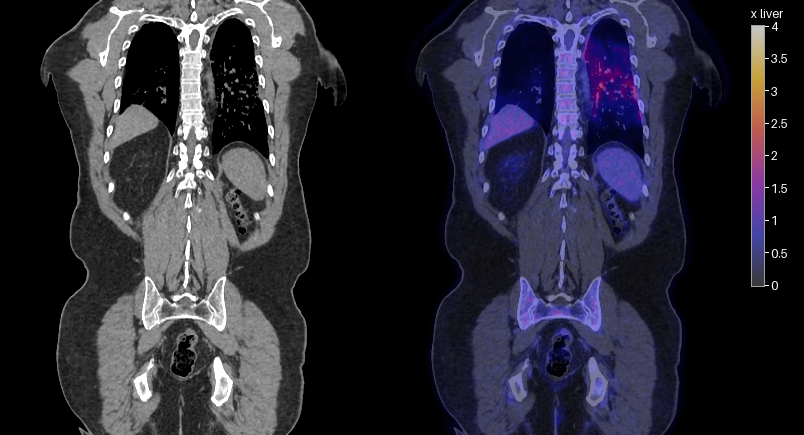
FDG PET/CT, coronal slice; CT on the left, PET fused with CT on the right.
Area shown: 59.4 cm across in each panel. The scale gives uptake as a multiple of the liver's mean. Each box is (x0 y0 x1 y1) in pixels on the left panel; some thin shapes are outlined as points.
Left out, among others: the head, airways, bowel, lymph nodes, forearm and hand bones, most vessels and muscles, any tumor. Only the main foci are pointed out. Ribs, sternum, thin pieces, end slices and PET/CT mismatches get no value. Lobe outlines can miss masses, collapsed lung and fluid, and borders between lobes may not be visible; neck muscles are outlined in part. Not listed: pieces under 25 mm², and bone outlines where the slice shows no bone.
The plane lies in the back part of the trunk.
The liver is at (110 107 157 148), mean uptake on this slice 1.0 times the whole liver's mean. The left lower lobe is at (212 107 267 156) and outline 226,63 234,63 235,67 237,64 240,72 244,68 244,64 249,64 255,72 255,80 257,81 253,86 255,88 253,92 255,96 252,93 254,90 252,86 248,82 244,84 240,82 238,80 239,76 236,74 237,70 232,65 226,65 and (215 79 221 88) and (233 85 238 90) and (252 100 258 103) and (210 51 214 59) and (212 69 214 75) and (215 94 219 96), mean uptake 0.4 times the liver's outside the foci. Right lower lobe, (121 53 178 135), mean uptake 0.4 times the liver's. The left upper lobe is at (213 21 254 66), mean uptake 0.5 times the liver's. Right upper lobe, (127 23 176 69), mean uptake 0.3 times the liver's. Spleen (221 149 264 200): mean uptake 0.8 times the liver's. The aorta is at (205 70 214 99). Left deep back muscles (190 186 226 295) and (197 0 214 20): mean uptake 0.2 times the liver's. Right deep back muscles (144 193 185 293) and (170 0 190 21): mean uptake 0.2 times the liver's. Left gluteus maximus (233 303 279 434): mean uptake 0.2 times the liver's. Right gluteus maximus, (98 294 152 434), mean uptake 0.3 times the liver's. Left gluteus medius (226 281 243 336): mean uptake 0.2 times the liver's. Right gluteus medius (134 283 143 307): mean uptake 0.2 times the liver's. Left ilium (207 277 226 330): mean uptake 0.9 times the liver's. The left hip bone is at (211 356 232 406), mean uptake 0.5 times the liver's. Right ilium, (141 277 160 329), mean uptake 0.9 times the liver's. Right ischium (134 359 152 400): mean uptake 0.4 times the liver's. Sacrum, (156 297 213 323) and (172 293 197 299), mean uptake 0.8 times the liver's. Left scapula: outline 233,0 256,1 257,3 258,1 262,0 269,0 264,4 262,8 265,12 267,12 266,14 271,21 273,28 273,36 280,38 279,46 272,46 272,28 265,13 253,3 235,2. The right scapula is at outline 111,7 116,7 119,10 144,9 143,12 128,12 120,19 109,37 107,58 103,66 100,61 100,53 106,49 109,34 118,21 118,16 110,11. Vertebrae (parts of 17 levels) (191 0 194 8) and (190 12 196 21) and (196 16 213 31) and (174 18 193 31) and (183 32 191 50) and (195 32 203 50) and (182 51 202 65) and (180 67 201 80) and (180 82 200 96) and (180 97 202 110) and (182 113 203 128) and (183 129 189 138) and (195 129 202 140) and (180 145 185 159) and (194 145 201 165) and (198 161 202 166) and (177 161 203 188) and (175 185 179 197) and (197 187 202 194) and (185 193 191 207) and (186 215 190 230) and (185 240 189 258) and (185 262 187 277) and (183 280 186 286): mean uptake 0.9 times the liver's. The right ribs are at (139 15 173 25) and (128 25 137 33) and (178 34 183 41) and (122 41 129 50) and (180 48 183 55) and (119 57 125 68) and (115 78 120 87) and (115 100 119 112) and (107 126 111 135) and (178 126 181 134) and (174 146 178 154) and (104 152 108 162) and (168 170 173 181) and (109 183 113 192) and (122 214 127 219). Left ribs at outline 235,7 240,9 243,12 243,14 242,12 236,12 235,14 227,15 226,17 222,18 220,21 216,22 215,24 214,21 217,15 219,15 220,13 223,12 226,12 227,10 234,9 and (246 19 255 27) and (204 35 208 41) and (253 35 259 44) and (203 50 205 56) and (256 56 261 66) and (259 75 264 87) and (263 101 268 112) and (269 126 273 138) and (203 129 207 137) and (203 148 208 154) and (270 155 274 165) and (205 170 213 179) and (269 186 273 195) and (256 214 260 219).
Focal uptake in the chest, left of the midline, next to the left lower lobe, at (219 79 230 102): peak uptake 2.0 times the liver's mean. There is a focus of increased uptake in the left lung field, in or next to the left lower lobe (peak uptake 1.8 times the liver's mean), at (216 60 245 81). There is a focus of increased uptake at the edge of the left lower lobe (peak uptake 1.8 times the liver's mean), at (245 79 260 99). A focus of increased uptake lies at the edge of the left lower lobe, at (209 45 214 58); peak uptake 1.5 times the liver's mean. There is a focus of increased uptake in the chest, left of the midline, next to the left lower lobe and a left rib (peak uptake 1.5 times the liver's mean), at (263 111 266 116).